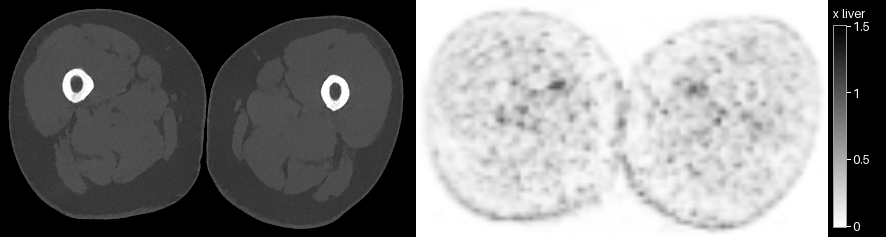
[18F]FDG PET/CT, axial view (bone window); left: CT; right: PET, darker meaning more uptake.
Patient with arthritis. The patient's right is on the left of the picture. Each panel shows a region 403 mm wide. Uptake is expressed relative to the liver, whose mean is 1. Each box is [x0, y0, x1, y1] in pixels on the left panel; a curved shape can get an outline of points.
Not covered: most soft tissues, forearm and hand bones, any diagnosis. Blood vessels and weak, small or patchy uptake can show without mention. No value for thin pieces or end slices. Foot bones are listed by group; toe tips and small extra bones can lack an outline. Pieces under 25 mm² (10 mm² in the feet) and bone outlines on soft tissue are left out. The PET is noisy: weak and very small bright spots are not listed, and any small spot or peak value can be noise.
Thighs.
[{"structure": "left femur", "location": "[321, 73, 349, 110]", "uptake": "mean uptake 0.2 times the liver's"}, {"structure": "right femur", "location": "[62, 67, 93, 103]", "uptake": "mean uptake 0.2 times the liver's"}]